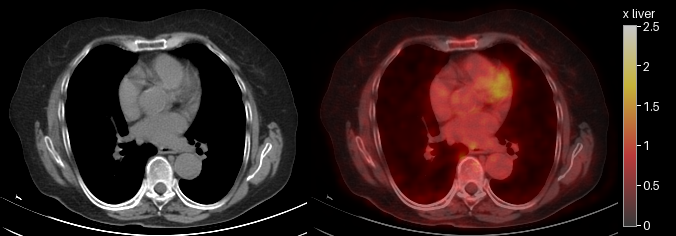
PET/CT with FDG, axial slice; left: CT; right: fused PET/CT.
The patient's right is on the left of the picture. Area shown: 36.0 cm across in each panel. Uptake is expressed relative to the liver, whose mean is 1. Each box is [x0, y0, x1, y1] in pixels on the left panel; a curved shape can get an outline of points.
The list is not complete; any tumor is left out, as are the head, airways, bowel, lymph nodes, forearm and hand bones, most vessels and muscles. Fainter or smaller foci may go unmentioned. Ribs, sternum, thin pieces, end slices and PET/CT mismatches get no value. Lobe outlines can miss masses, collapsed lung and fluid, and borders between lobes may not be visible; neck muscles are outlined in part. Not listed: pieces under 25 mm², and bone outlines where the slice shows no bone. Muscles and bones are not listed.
Thoracic level.
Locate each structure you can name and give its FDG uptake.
Structures:
- Lower lobe of the left lung: [179, 134, 243, 203]; about 0.3 x liver
- Lower lobe of the right lung: [77, 141, 155, 203]; about 0.4 x liver
- Middle lobe of the right lung: [66, 45, 136, 160]; about 0.3 x liver
- Upper lobe of the left lung: [175, 44, 245, 140]; about 0.3 x liver
- Heart muscle: [177, 80, 188, 93]
- Left atrium: [136, 113, 184, 143]; about 0.8 x liver
- Right atrium: [117, 74, 140, 115]; about 0.8 x liver
- Right ventricle: [137, 56, 185, 88]; about 0.8 x liver
- Aorta: [174, 153, 201, 179] and [139, 86, 167, 111]; about 0.8 x liver